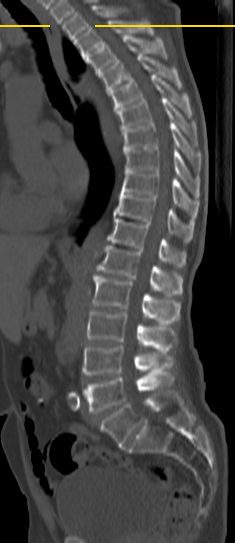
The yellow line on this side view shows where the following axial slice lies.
The line crosses the T2 vertebral body.
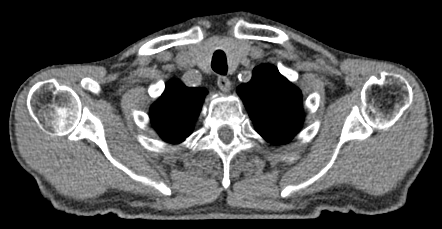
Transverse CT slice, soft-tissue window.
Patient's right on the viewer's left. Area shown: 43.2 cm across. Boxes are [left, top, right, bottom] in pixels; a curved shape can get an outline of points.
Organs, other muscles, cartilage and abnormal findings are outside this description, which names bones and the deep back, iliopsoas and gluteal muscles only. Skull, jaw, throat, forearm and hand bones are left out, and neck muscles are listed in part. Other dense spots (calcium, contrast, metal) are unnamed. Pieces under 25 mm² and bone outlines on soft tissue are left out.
| Structure | Location |
|---|---|
| T2 | [207, 96, 243, 126] |
| part of T3 | outline 236,125 240,127 240,134 257,146 239,149 231,156 227,164 229,183 224,186 224,161 219,153 214,148 193,149 212,129 222,144 229,144 235,137 233,127 |
| left rib 1 | [278, 64, 297, 81] |
| left rib 2 | [305, 93, 318, 111] |
| left rib 3 | [298, 122, 318, 141] and [243, 119, 259, 137] |
| right rib 1 | [148, 81, 163, 97] |
| right rib 2 | [135, 112, 147, 128] |
| right rib 3 | [139, 136, 172, 151] and [178, 123, 207, 146] |
| left clavicle | [235, 21, 287, 42] |
| right clavicle | [138, 28, 201, 55] |
| left humerus | [360, 72, 412, 128] |
| right humerus | [27, 79, 82, 135] |
| left scapula | outline 354,106 372,127 371,132 363,139 344,142 331,165 319,177 301,189 283,195 286,186 293,186 296,180 304,183 330,161 344,121 |
| right scapula | outline 84,107 101,119 110,154 150,183 152,180 162,183 169,193 142,185 141,181 114,165 92,141 69,138 and [81, 78, 99, 93] |
| left paraspinal muscles | [232, 152, 263, 180] |
| right paraspinal muscles | [187, 150, 221, 184] |